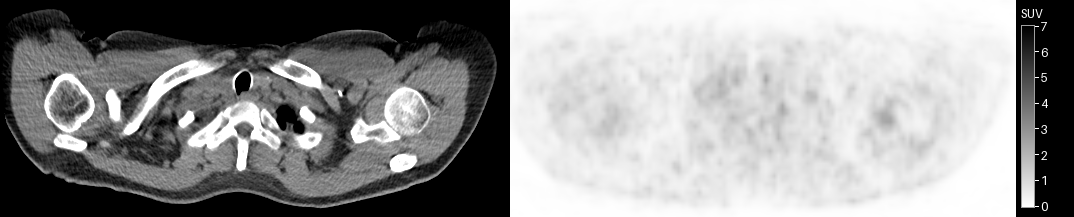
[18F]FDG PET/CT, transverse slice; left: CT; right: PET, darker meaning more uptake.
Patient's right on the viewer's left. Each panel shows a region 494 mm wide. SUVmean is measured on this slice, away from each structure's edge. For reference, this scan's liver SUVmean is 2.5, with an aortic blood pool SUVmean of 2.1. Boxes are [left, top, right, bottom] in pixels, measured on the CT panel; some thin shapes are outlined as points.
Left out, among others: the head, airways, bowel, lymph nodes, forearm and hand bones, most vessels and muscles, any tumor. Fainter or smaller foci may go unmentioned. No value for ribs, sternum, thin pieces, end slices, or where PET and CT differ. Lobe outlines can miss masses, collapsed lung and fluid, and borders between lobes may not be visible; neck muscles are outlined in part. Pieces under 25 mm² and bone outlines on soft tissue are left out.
The slice passes through the thoracic inlet.
| Structure | Location | Uptake |
|---|---|---|
| left upper lobe | [278, 107, 300, 130] | - |
| left thyroid lobe | [253, 73, 266, 86] | - |
| right thyroid lobe | [223, 77, 232, 93] | - |
| left deep back muscles | [249, 144, 277, 170] | SUVmean 1.0 |
| right deep back muscles | [208, 142, 236, 167] | SUVmean 0.8 |
| left clavicle | [273, 60, 324, 90] | SUVmean 0.8 |
| right clavicle | outline 191,61 203,63 211,69 168,89 131,133 122,135 113,128 140,110 158,78 | SUVmean 0.5 |
| left humerus | [384, 87, 429, 136] | SUVmean 0.7 |
| right humerus | [45, 72, 94, 133] | SUVmean 1.0 |
| left scapula | [351, 117, 400, 143] and [390, 154, 416, 171] | SUVmean 1.1 |
| right scapula | [55, 132, 85, 150] and [106, 90, 123, 124] | SUVmean 0.8 |
| vertebrae (parts of two levels) | outline 249,104 257,108 260,126 276,136 279,146 274,149 252,136 254,125 241,120 233,125 236,133 226,136 217,146 209,147 212,136 232,117 242,116 and [226, 107, 231, 116] and [237, 137, 248, 169] | SUVmean 1.3 |
| right ribs | [180, 111, 193, 126] and outline 219,116 222,117 222,122 205,143 199,146 189,143 192,136 | - |
| left ribs | [300, 107, 314, 121] and [262, 110, 279, 129] and [294, 133, 320, 147] | - |